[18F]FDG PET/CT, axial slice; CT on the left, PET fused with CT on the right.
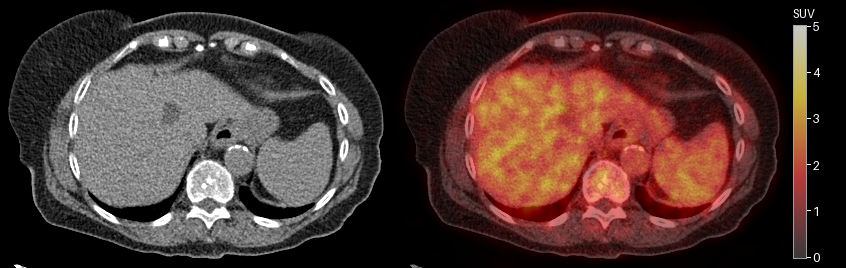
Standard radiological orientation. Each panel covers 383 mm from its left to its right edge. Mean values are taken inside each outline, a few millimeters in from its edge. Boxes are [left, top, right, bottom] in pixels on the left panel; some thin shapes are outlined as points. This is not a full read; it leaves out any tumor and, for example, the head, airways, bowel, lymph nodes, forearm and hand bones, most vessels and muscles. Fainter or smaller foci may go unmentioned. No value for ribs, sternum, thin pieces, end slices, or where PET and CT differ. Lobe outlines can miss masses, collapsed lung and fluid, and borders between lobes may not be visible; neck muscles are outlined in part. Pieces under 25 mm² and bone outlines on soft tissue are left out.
Lower chest and upper abdomen.
The liver is at [77, 64, 256, 206], SUVmean about 2.4. Left lower lobe at outline 240,187 245,187 258,204 280,209 310,206 290,217 260,216 241,200. Right lower lobe: outline 178,189 167,211 150,220 115,216 97,202 120,210 148,207 162,203. The spleen is at [257, 123, 333, 205], SUVmean about 2.3, similar to the liver. The stomach is at [235, 107, 279, 142], SUVmean about 1.9, below the liver. Aorta, [225, 144, 253, 174], SUVmean about 1.9, below the liver. Inferior vena cava at [186, 133, 199, 145]. Left deep back muscles, [214, 218, 270, 243], SUVmean about 0.8. The right deep back muscles are at [148, 220, 204, 242], SUVmean about 0.9. Vertebra [186, 160, 233, 202] and [188, 209, 228, 228]: SUVmean about 2.2. The right ribs are at [75, 75, 91, 102] and [69, 113, 76, 136] and [69, 153, 79, 177] and [94, 206, 118, 222] and [151, 213, 172, 225]. The left ribs are at [281, 53, 291, 62] and [320, 77, 333, 92] and [338, 103, 347, 123] and [340, 138, 347, 159] and [315, 189, 334, 208] and [252, 216, 280, 226].